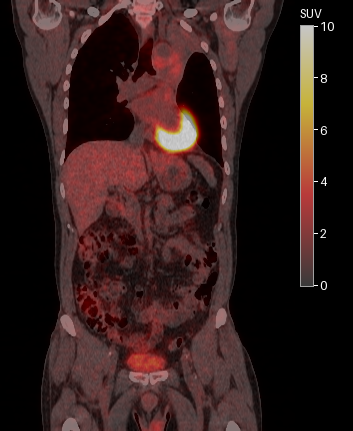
FDG PET/CT, coronal view; PET fused with CT.
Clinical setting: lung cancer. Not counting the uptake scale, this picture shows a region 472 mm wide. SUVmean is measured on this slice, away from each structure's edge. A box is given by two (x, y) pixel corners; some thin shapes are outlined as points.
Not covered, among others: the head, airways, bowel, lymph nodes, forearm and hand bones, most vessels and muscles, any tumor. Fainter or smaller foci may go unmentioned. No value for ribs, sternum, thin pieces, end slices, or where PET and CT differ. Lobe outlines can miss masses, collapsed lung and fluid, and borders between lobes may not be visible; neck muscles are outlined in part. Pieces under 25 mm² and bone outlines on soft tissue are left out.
The plane lies in the middle of the trunk.
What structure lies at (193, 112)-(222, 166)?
Lower lobe of the left lung, mean SUV 0.6.
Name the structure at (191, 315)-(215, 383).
Left iliopsoas muscle, mean SUV 0.9.
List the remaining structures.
Left atrium: (133, 92)-(173, 132); mean SUV 2.0
Left ribs: (157, 2)-(161, 8) and (180, 21)-(190, 31) and (201, 43)-(207, 51) and (210, 60)-(215, 68) and (215, 79)-(220, 89) and (218, 97)-(222, 106) and (221, 118)-(225, 128) and (222, 137)-(225, 149) and (225, 163)-(228, 173) and (222, 189)-(226, 201)
Vertebrae (parts of two levels): (132, 0)-(155, 14) and (135, 15)-(150, 27); mean SUV 2.1
Left ventricle: (161, 118)-(188, 143); mean SUV 8.9
Upper lobe of the left lung: (176, 52)-(218, 123); mean SUV 0.6
Left external iliac or femoral vein: (180, 354)-(191, 379); mean SUV 0.8
Right clavicle: (88, 7)-(98, 16)
IVC: (126, 127)-(144, 155); mean SUV 1.2
Pancreas: (121, 199)-(139, 222) and (157, 193)-(173, 209); mean SUV 1.3
Right gluteus medius: (52, 352)-(57, 364)
Right femur: (62, 418)-(78, 430); mean SUV 0.6
Right external iliac or femoral vein: (107, 350)-(117, 385); mean SUV 0.8
Aorta: (154, 45)-(170, 63); mean SUV 1.5
Right iliac bone: (60, 315)-(75, 334); mean SUV 1.1
Right pubis: (129, 371)-(148, 385); mean SUV 1.6
Right ribs: outline (122, 0) (128, 0) (129, 6) (116, 6) (108, 18) (99, 25) (99, 19) (101, 17) (104, 17) and (128, 9)-(131, 12) and (81, 30)-(90, 42) and (71, 49)-(76, 57) and (66, 66)-(70, 74) and (63, 81)-(68, 89) and (63, 99)-(67, 108) and (63, 120)-(67, 134) and (60, 152)-(64, 164) and (60, 184)-(64, 196)
Spleen: (188, 156)-(215, 186)
Right external iliac or femoral artery: (108, 345)-(114, 355)
Heart muscle: outline (175, 114) (184, 116) (196, 133) (193, 145) (182, 151) (163, 147) (158, 138) (158, 133) (161, 133) (163, 138) (170, 144) (184, 144) (188, 140) (187, 127) (174, 117); above the display maximum of SUV 10
Stomach with its contents: (152, 156)-(191, 190); mean SUV 1.6
Left scapula: (210, 13)-(215, 20)
Left femur: (226, 420)-(239, 430); mean SUV 0.4
Pulmonary artery: (123, 79)-(153, 96); mean SUV 1.3
Left external iliac or femoral artery: (182, 347)-(190, 361)
Bladder: (127, 352)-(164, 372); SUV up to 4.5 here
Left iliac bone: (216, 307)-(225, 327); mean SUV 1.2
Left humerus: (224, 0)-(253, 31); mean SUV 0.7
Left clavicle: (184, 9)-(195, 18); mean SUV 0.5
Portal or splenic vein: outline (116, 184) (123, 186) (126, 191) (132, 193) (132, 196) (135, 197) (136, 200) (127, 200) (123, 194) (110, 186) (115, 186) and (154, 195)-(159, 200)
Left femoral artery: (193, 373)-(196, 379)
Lower lobe of the right lung: (65, 107)-(132, 156); mean SUV 0.4
Upper lobe of the right lung: (69, 15)-(137, 102); mean SUV 0.4
Right atrium: (136, 124)-(145, 134)
Middle lobe of the right lung: (68, 96)-(123, 111); mean SUV 0.4
Right humerus: (33, 0)-(61, 29); mean SUV 0.8
Right iliopsoas muscle: (77, 326)-(107, 398); mean SUV 0.9
Right gluteus minimus: (67, 343)-(69, 348)
Left pubic bone near the pubic tubercle: (149, 371)-(167, 385); mean SUV 1.5
Liver: (63, 141)-(146, 233); mean SUV 2.0
Increased uptake in or close to the bladder lies at (133, 354)-(142, 359), (135, 362)-(140, 366) and (144, 358)-(157, 366); highest among them: SUV up to 4.5 here.
Focal uptake in the chest, left of the midline, next to the aorta, at (154, 62)-(162, 66): SUV up to 3.3 here. A focus of increased uptake lies in the chest, left of the midline, at (171, 64)-(179, 74); SUV up to 3.2 here. A focus of increased uptake lies in the chest, left of the midline, at (174, 54)-(177, 59); SUV up to 3.1 here.